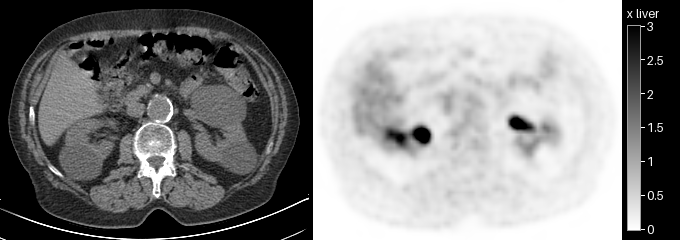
18F-FDG PET/CT, axial view; left: CT; right: PET, darker meaning more uptake.
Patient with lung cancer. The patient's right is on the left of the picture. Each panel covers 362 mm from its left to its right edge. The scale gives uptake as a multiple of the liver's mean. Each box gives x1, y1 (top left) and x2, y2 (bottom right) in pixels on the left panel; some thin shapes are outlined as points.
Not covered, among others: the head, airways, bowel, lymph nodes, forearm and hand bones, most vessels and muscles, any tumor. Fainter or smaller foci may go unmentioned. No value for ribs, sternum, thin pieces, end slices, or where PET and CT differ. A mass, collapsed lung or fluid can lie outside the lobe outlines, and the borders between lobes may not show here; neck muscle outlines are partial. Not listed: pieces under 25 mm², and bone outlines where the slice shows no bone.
Abdomen.
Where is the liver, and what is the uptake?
At x1=38 y1=59 x2=103 y2=145; mean uptake on this slice 1.0 times the whole liver's mean.
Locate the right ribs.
At x1=30 y1=108 x2=33 y2=120 and x1=50 y1=167 x2=60 y2=175.
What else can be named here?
Left kidney: x1=195 y1=109 x2=246 y2=161; mean uptake 0.8 times the liver's
Left deep back muscles: x1=163 y1=172 x2=219 y2=207; mean uptake 0.4 times the liver's
Aorta: x1=147 y1=94 x2=173 y2=120; mean uptake 0.8 times the liver's
Inferior vena cava: x1=126 y1=102 x2=143 y2=116; mean uptake 0.9 times the liver's
Right deep back muscles: x1=93 y1=178 x2=150 y2=210; mean uptake 0.4 times the liver's
Left psoas: x1=178 y1=132 x2=190 y2=159
Right psoas: x1=119 y1=136 x2=132 y2=163; mean uptake 0.4 times the liver's
Vertebrae (parts of two levels): x1=134 y1=121 x2=174 y2=177 and x1=146 y1=167 x2=168 y2=196; mean uptake 0.7 times the liver's
Right kidney: x1=60 y1=120 x2=112 y2=169; mean uptake 1.0 times the liver's
On PET there is increased uptake at x1=196 y1=116 x2=219 y2=130, in or next to the left kidney (peak above 3 times the liver's mean, the top of the scale). Increased uptake in or close to the right kidney lies at x1=73 y1=129 x2=93 y2=145 and x1=97 y1=126 x2=117 y2=143; highest among them: peak above 3 times the liver's mean, the top of the scale.